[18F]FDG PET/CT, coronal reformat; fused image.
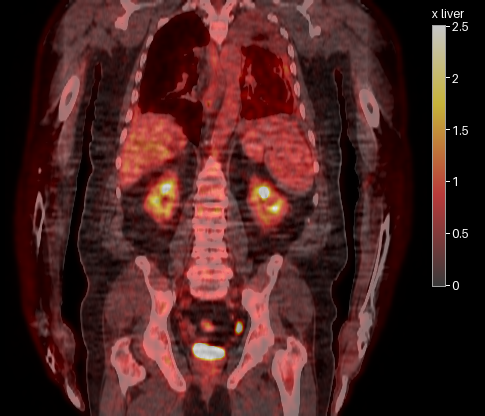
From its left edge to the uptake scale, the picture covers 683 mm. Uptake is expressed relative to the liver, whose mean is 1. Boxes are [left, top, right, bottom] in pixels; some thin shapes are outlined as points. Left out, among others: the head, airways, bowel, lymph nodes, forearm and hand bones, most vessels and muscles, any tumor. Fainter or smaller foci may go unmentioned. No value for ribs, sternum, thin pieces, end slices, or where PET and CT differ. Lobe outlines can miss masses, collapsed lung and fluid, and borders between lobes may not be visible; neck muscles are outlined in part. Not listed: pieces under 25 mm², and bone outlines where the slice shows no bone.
The plane lies in the back part of the trunk.
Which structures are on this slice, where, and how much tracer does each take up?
Outlined structures:
Urinary bladder: [191, 347, 196, 349]
Left kidney: [247, 178, 288, 230]; mean uptake 1.5 times the liver's
Right kidney: [143, 172, 178, 221]; mean uptake 1.5 times the liver's
Liver: [120, 113, 187, 190]; mean uptake on this slice 1.0 times the whole liver's mean
Left lower lobe: [266, 78, 283, 99] and [261, 66, 269, 74]
Right lower lobe: [140, 72, 201, 143]; mean uptake 0.4 times the liver's
Right middle lobe: [141, 75, 168, 93]
Right upper lobe: [146, 13, 207, 74]; mean uptake 0.3 times the liver's
Spleen: [242, 116, 312, 196]; mean uptake 0.8 times the liver's
Aorta: [213, 44, 240, 143]; mean uptake 0.7 times the liver's
Left gluteus medius: [276, 266, 312, 334]; mean uptake 0.3 times the liver's
Right gluteus medius: [105, 266, 142, 340]; mean uptake 0.3 times the liver's
Left gluteus minimus: [270, 297, 284, 337]
Right gluteus minimus: [132, 300, 149, 337]
Left psoas: [227, 200, 247, 265]; mean uptake 0.3 times the liver's
Left iliopsoas: [252, 272, 264, 287]
Right psoas: [171, 200, 191, 271]; mean uptake 0.3 times the liver's
Right iliopsoas: [151, 269, 168, 290]
Left ilium, acetabulum and ischium: outline 276,253 278,256 282,256 282,262 277,272 276,281 272,285 267,307 273,343 267,347 260,362 256,362 255,365 243,372 242,377 239,377 236,382 236,387 227,387 228,375 230,372 234,372 239,365 252,324 249,310 245,306 248,291 264,290 270,281 267,269 272,256 275,256; mean uptake 0.6 times the liver's
Right ilium, acetabulum and ischium: outline 137,256 145,256 149,266 150,284 153,285 155,290 170,291 172,306 166,316 166,331 170,341 173,362 183,378 184,390 174,390 171,387 156,360 151,359 145,349 143,335 150,321 152,300 144,281 142,269 136,265; mean uptake 0.7 times the liver's
Sacrum: [191, 285, 226, 299] and [243, 291, 245, 296]
Left femur: [259, 338, 306, 415]; mean uptake 0.6 times the liver's
Right femur: [111, 338, 144, 396]; mean uptake 0.7 times the liver's
Left humerus: [360, 91, 378, 124]; mean uptake 0.3 times the liver's
Right humerus: [60, 75, 78, 118]; mean uptake 0.4 times the liver's
Left scapula: outline 272,0 280,0 281,3 297,3 298,6 304,0 312,0 307,9 307,15 312,25 318,25 319,33 316,33 315,37 311,37 306,16 298,12 294,5 283,5 282,8 278,8 277,3 272,2
Right scapula: outline 120,0 131,0 132,3 154,3 155,0 162,0 162,2 157,2 156,5 141,5 140,8 136,8 135,12 132,12 129,16 125,30 120,30 115,24 119,16 123,16 125,12; mean uptake 0.4 times the liver's
Vertebrae (parts of 10 levels): [202, 0, 206, 2] and [193, 0, 236, 18] and [209, 19, 227, 33] and [213, 34, 224, 43] and [199, 163, 224, 180] and [195, 181, 226, 202] and [192, 203, 225, 221] and [194, 222, 224, 243] and [191, 244, 226, 262] and [187, 266, 231, 287]; mean uptake 0.9 times the liver's
Right ribs: [183, 3, 195, 8] and [158, 19, 166, 27] and [204, 19, 207, 24] and [146, 34, 152, 46] and [140, 53, 145, 65] and [136, 72, 140, 83] and [132, 91, 136, 102] and [126, 109, 131, 121] and [120, 128, 125, 143] and [116, 156, 119, 168] and [116, 188, 119, 196]
Left ribs: [240, 0, 252, 8] and [230, 16, 232, 21] and [268, 16, 277, 21] and [281, 28, 287, 37] and [288, 47, 293, 55] and [290, 63, 295, 74] and [295, 81, 299, 96] and [301, 106, 304, 115] and [308, 131, 314, 143] and [314, 163, 318, 171] and [313, 194, 317, 202]
On PET there is increased uptake at [193, 344, 224, 359], in or next to the urinary bladder (peak over 2.5 x liver, where the scale ends). On PET there is increased uptake at [259, 188, 269, 196] and [272, 206, 277, 212], in or next to the left kidney (highest among them: peak over 2.5 x liver, where the scale ends). Increased uptake in or close to the right kidney lies at [154, 197, 158, 202] and [161, 185, 171, 193]; highest among them: peak over 2.5 x liver, where the scale ends.
There is increased uptake outside the named organs at [236, 322, 242, 331] (peak over 2.5 x liver, where the scale ends).